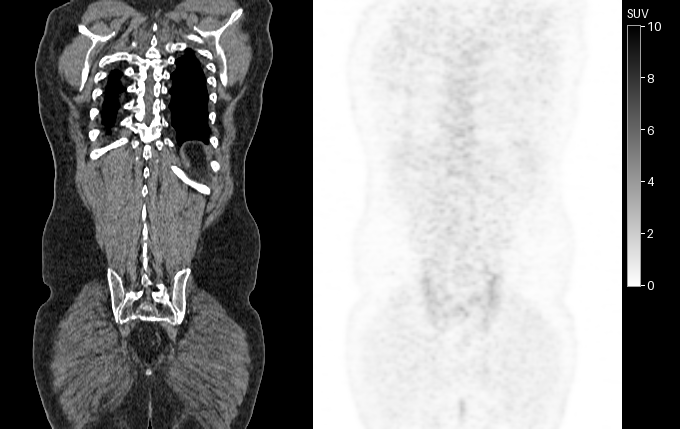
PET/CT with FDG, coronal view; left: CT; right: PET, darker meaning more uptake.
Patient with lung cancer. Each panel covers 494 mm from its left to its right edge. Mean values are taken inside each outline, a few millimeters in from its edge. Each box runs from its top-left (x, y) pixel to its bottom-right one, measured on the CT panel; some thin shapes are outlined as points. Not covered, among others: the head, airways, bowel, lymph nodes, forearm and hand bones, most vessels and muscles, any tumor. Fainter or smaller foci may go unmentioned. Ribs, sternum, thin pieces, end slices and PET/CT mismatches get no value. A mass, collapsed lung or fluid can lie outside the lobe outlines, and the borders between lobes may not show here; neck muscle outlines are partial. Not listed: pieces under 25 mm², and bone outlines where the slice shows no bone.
The plane lies in the back part of the trunk.
The left lower lobe is at (169, 49) to (209, 143), SUVmean 0.7. The right lower lobe is at (102, 71) to (124, 125). The left deep back muscles are at (148, 150) to (200, 282) and (156, 19) to (175, 50), SUVmean 0.9. The right deep back muscles are at (84, 146) to (141, 289) and (130, 21) to (151, 55), SUVmean 1.0. The left gluteus maximus is at (165, 290) to (245, 428), SUVmean 0.7. The right gluteus maximus is at (58, 281) to (130, 421), SUVmean 0.7. The left gluteus medius is at (187, 277) to (196, 289). The left ilium is at (172, 268) to (190, 323), SUVmean 2.1. The right ilium is at (107, 268) to (123, 316), SUVmean 1.9. The sacrum and coccyx are at (118, 283) to (175, 323) and (144, 275) to (152, 287) and (146, 369) to (150, 374), SUVmean 1.5. Left scapula, outline (237, 9) (241, 9) (238, 18) (224, 28) (218, 39) (219, 48) (223, 52) (225, 62) (226, 81) (223, 83) (220, 73) (224, 66) (220, 54) (216, 51) (215, 37) (213, 35) (200, 35) (194, 29) (194, 26) (202, 32) (218, 30), SUVmean 1.1. The right scapula is at outline (81, 24) (91, 34) (96, 34) (97, 36) (108, 36) (114, 32) (106, 40) (97, 40) (89, 51) (87, 58) (88, 70) (81, 87) (82, 69) (86, 54) (92, 46) (92, 41) (89, 37) (79, 31). Vertebrae (parts of 15 levels) (153, 24) to (155, 31) and (151, 37) to (155, 46) and (166, 43) to (172, 51) and (145, 47) to (160, 57) and (129, 54) to (167, 72) and (153, 69) to (161, 81) and (132, 71) to (145, 85) and (135, 82) to (143, 102) and (154, 82) to (160, 96) and (131, 99) to (143, 121) and (153, 99) to (158, 117) and (128, 118) to (161, 141) and (131, 141) to (137, 147) and (156, 141) to (162, 149) and (142, 144) to (150, 158) and (144, 167) to (148, 177) and (142, 185) to (146, 196) and (142, 206) to (145, 218) and (142, 223) to (146, 239) and (142, 244) to (145, 256) and (144, 259) to (146, 269): SUVmean 1.6. Right ribs: (99, 52) to (129, 66) and (125, 67) to (133, 76) and (95, 73) to (105, 83) and (128, 82) to (135, 93) and (93, 88) to (101, 100) and (125, 101) to (133, 110) and (90, 109) to (97, 119) and (121, 116) to (131, 126) and (89, 129) to (98, 140) and outline (119, 139) (125, 139) (126, 141) (121, 145) (109, 147) (106, 151) (95, 158) (94, 156) (91, 156) (95, 148) (103, 148). The left ribs are at (187, 36) to (201, 42) and (173, 43) to (185, 50) and (198, 51) to (211, 59) and (167, 56) to (173, 63) and (206, 64) to (214, 72) and (162, 71) to (168, 78) and (208, 77) to (215, 87) and (161, 84) to (165, 93) and (209, 94) to (215, 102) and (160, 101) to (164, 110) and (209, 112) to (214, 123) and (161, 118) to (166, 126) and (210, 137) to (216, 147) and (164, 139) to (172, 145) and (211, 161) to (218, 169) and outline (172, 167) (180, 169) (191, 182) (205, 185) (208, 192) (201, 192) (191, 184) (183, 181) (173, 171).